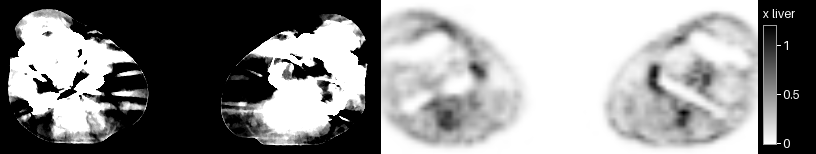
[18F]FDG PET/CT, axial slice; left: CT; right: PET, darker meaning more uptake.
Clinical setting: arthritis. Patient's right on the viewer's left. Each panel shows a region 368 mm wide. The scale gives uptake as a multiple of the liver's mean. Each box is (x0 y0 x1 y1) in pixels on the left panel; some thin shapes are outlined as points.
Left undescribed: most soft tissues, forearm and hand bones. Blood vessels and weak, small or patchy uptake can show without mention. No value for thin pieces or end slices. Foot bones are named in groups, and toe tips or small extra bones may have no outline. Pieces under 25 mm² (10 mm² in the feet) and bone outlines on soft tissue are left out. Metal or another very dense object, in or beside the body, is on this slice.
Level of the knees.
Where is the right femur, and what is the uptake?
At (10 27 105 98) and (39 90 56 98) and (105 53 108 61); mean uptake 0.2 times the liver's outside the focus.
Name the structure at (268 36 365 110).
Left femur, mean uptake 0.2 times the liver's outside the focus.
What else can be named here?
Right patella: (22 16 64 32); mean uptake 0.3 times the liver's
Left patella: (324 19 357 41); mean uptake 0.2 times the liver's
Focal uptake in the left femur, at (268 66 279 92): peak above 1.2 times the liver's mean, the top of the scale. Focal uptake in the right femur, at (90 64 101 75): peak uptake 1.1 times the liver's mean. Blood vessels and other physiologic uptake can look like this, as can disease.